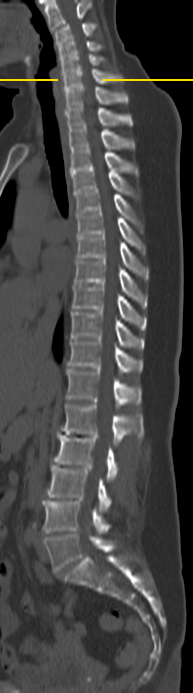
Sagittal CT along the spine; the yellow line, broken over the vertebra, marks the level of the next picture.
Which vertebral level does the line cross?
The slice is at C6.
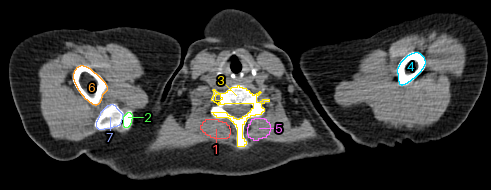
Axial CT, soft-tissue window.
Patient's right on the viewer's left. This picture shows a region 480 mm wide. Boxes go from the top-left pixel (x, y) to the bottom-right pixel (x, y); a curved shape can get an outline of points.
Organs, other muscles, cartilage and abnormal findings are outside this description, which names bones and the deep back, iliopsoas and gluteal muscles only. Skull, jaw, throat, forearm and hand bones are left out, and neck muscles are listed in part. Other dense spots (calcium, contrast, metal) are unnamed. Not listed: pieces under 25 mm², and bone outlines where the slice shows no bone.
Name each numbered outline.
1: right deep back muscles (part)
2: right clavicle
3: C6 vertebra
4: left humerus
5: left deep back muscles (part)
6: right humerus
7: right scapula
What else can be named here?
Part of C7: (211, 107) to (224, 111)